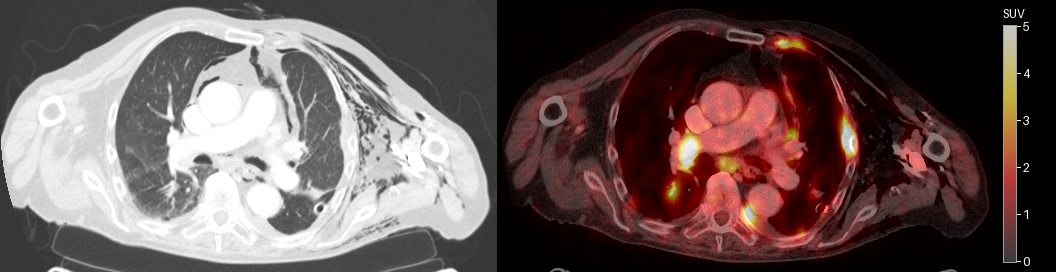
18F-FDG PET/CT, axial view (lung window); CT on the left, PET fused with CT on the right.
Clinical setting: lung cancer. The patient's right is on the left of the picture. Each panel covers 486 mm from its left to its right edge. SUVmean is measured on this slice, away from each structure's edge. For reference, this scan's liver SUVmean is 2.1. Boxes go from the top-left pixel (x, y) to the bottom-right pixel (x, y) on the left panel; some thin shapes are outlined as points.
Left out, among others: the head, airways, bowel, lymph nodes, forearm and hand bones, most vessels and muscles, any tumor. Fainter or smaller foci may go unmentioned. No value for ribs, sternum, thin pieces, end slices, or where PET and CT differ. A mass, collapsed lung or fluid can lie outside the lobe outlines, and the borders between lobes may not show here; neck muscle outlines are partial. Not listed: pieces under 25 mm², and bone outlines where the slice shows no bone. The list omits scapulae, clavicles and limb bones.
Thoracic level.
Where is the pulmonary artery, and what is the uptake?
At (188, 89) to (274, 149) and (263, 146) to (294, 186); SUVmean 1.5, below the liver.
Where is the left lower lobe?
At (269, 190) to (325, 232).
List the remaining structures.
Left ribs: (329, 70) to (345, 106) and (349, 136) to (356, 154) and (345, 163) to (353, 177) and (331, 190) to (344, 211) and (237, 209) to (252, 231) and (274, 232) to (313, 246)
Left deep back muscles: (223, 235) to (256, 252); SUVmean 0.7
Right ribs: (142, 29) to (172, 56) and (109, 103) to (117, 128) and (107, 146) to (116, 163) and (114, 178) to (125, 200) and (194, 205) to (203, 219) and (140, 221) to (173, 233)
Right deep back muscles: (183, 233) to (213, 248); SUVmean 0.7
Right lower lobe: (126, 164) to (217, 220); SUVmean 0.8, well below the liver
Sternum: (225, 29) to (262, 43)
Left upper lobe: (280, 49) to (344, 203); SUVmean 0.6, well below the liver
Vertebrae (parts of two levels): outline (218, 172) (227, 173) (236, 187) (239, 200) (236, 220) (253, 238) (250, 245) (233, 231) (204, 229) (190, 239) (183, 234) (188, 227) (203, 219) (206, 184) (209, 176) and (215, 235) to (220, 249); SUVmean 1.5
Aorta: (200, 81) to (239, 122) and (246, 183) to (279, 216); SUVmean 1.5, below the liver
Right upper lobe: (115, 32) to (243, 180) and (200, 78) to (214, 89); SUVmean 0.4, well below the liver
A focus of increased uptake lies in the left lung field, in or next to the left upper lobe, at (339, 115) to (353, 156); peak above SUV 5, the top of the scale. There is a focus of increased uptake in the chest, left of the midline, next to a left rib and the aorta (peak above SUV 5, the top of the scale), at (242, 206) to (254, 225). Focal uptake in the chest, right of the midline, next to the right lower lobe and the pulmonary artery, at (178, 137) to (196, 170): peak above SUV 5, the top of the scale. There is a focus of increased uptake in the chest, left of the midline, next to the left upper lobe (peak above SUV 5, the top of the scale), at (276, 39) to (301, 48). A focus of increased uptake lies in the right lung field, in or next to the right lower lobe, at (166, 183) to (177, 199); peak SUV 4.7 in this picture. Focal uptake in the chest, left of the midline, next to the left upper lobe, at (286, 129) to (295, 138): peak SUV 4.1 in this picture.